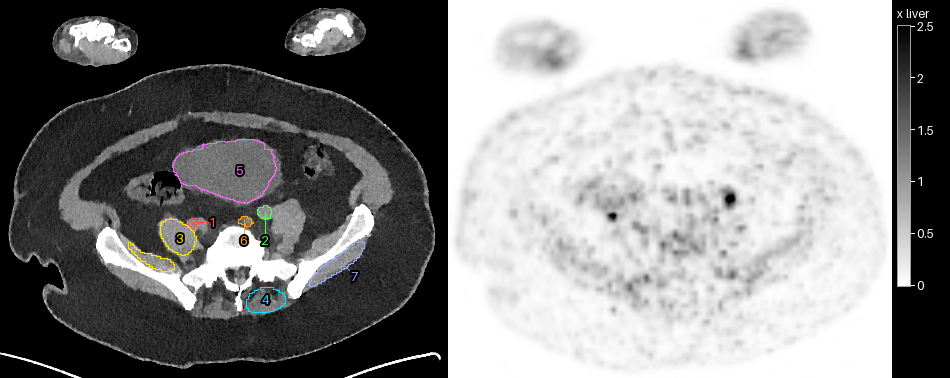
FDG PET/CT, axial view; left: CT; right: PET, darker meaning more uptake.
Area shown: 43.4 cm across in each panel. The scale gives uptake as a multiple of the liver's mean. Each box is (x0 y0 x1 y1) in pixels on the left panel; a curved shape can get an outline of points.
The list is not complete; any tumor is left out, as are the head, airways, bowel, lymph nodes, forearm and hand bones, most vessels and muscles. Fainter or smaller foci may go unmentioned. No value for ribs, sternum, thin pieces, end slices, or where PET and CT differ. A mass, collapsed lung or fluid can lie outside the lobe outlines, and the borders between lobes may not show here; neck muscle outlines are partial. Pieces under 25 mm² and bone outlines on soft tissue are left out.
The slice passes through the pelvis.
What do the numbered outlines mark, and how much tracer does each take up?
1: right iliac artery
2: left iliac artery
3: right psoas and iliacus, about 0.3 x liver
4: left paraspinal muscles, about 0.3 x liver
5: bladder, up to 1.2 x liver
6: left iliac vein
7: left gluteus medius, about 0.3 x liver
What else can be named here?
Right iliac vein: (195 222 205 229)
Right paraspinal muscles: (198 287 233 317); about 0.4 x liver
Right gluteus medius: outline 111,267 122,267 147,276 167,287 176,298 171,301 128,285 112,274; about 0.4 x liver
Left psoas muscle: (269 202 304 246); about 0.4 x liver
Left iliacus muscle: outline 346,216 347,226 339,238 325,251 313,257 305,257 306,250 317,239 333,232; about 0.3 x liver
Left iliac bone: outline 361,201 369,206 374,218 369,233 318,266 304,284 300,296 292,299 287,286 298,274 301,263 315,260 332,250 347,230 351,215; about 0.5 x liver
Right iliac bone: outline 106,224 114,227 126,250 144,266 159,274 177,274 178,280 194,295 194,306 184,308 163,283 126,266 106,262 95,245 98,232; about 0.6 x liver
Sacrum: outline 229,252 260,252 265,260 284,261 297,269 286,279 261,279 256,274 251,285 241,292 238,303 238,294 227,288 221,277 198,288 183,282 184,275 205,264 209,257; about 0.6 x liver
Vertebra: (207 227 263 256); about 0.9 x liver
Further areas of uptake in the abdomen or pelvis: (278 194 286 204) and (161 213 167 218); brightest of these: peak above the display maximum of 2.5 x liver.